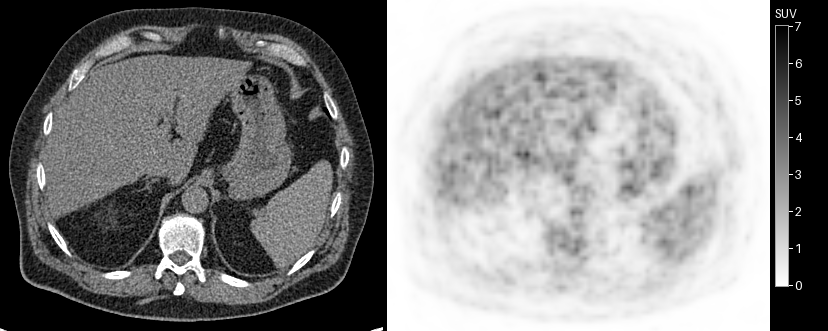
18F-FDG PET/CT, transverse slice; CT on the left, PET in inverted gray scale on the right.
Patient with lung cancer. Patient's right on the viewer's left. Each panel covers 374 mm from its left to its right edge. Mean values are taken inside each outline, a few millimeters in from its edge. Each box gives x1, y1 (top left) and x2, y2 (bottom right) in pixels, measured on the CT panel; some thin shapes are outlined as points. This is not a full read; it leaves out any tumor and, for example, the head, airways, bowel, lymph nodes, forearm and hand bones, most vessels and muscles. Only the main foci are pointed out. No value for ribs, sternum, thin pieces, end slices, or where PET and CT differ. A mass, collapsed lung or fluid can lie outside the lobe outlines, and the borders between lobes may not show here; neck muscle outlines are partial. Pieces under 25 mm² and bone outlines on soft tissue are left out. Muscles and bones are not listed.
Abdominal level.
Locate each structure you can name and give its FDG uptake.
Right adrenal gland: x1=142 y1=176 x2=157 y2=192. Liver x1=45 y1=55 x2=251 y2=214: SUVmean 2.3. Spleen x1=251 y1=160 x2=333 y2=266: SUVmean 2.1, similar to the liver. Stomach x1=222 y1=75 x2=291 y2=199: SUVmean 2.0; in or next to it: peak SUV 4.4 in this picture. The aorta is at x1=182 y1=186 x2=208 y2=212, SUVmean 2.0, similar to the liver. The inferior vena cava is at x1=148 y1=164 x2=170 y2=175. Portal and splenic vein at x1=155 y1=93 x2=174 y2=137.